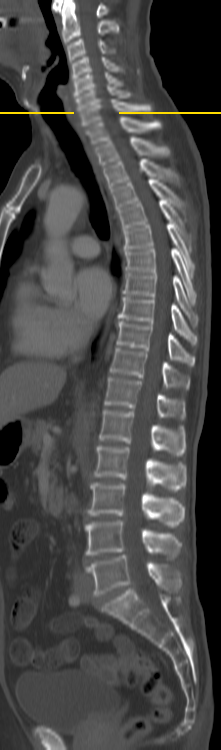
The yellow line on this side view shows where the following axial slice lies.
Level: C7.
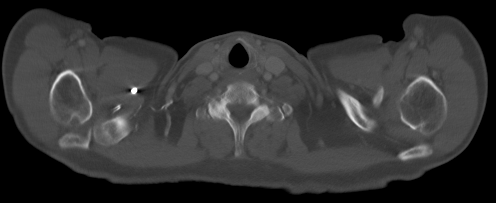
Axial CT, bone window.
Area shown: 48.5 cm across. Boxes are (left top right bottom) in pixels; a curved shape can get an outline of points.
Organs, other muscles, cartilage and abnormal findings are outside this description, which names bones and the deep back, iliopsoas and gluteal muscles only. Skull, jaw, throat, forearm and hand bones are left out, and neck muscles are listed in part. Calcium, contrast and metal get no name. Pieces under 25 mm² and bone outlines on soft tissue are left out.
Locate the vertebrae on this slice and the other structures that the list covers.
C7 vertebra: outline 244,82 253,85 258,95 273,101 271,103 262,97 257,99 258,105 267,105 259,108 265,115 248,125 242,144 237,146 229,122 225,118 212,117 209,102 204,98 210,96 219,102 218,96 228,89 228,85 and (235 150 240 155). Part of T1 at (260 105 283 120) and (195 108 207 118). The left 1st rib is at (282 104 291 112). The left clavicle is at (338 89 379 132). Right clavicle at (94 110 134 143). Left humerus at (397 75 447 135). Right humerus: (48 68 92 128). The left scapula is at (399 142 431 160) and (372 87 383 107). The right scapula is at (60 127 90 148). The left deep back muscles (part) are at (248 124 279 157). Right deep back muscles (part): (201 122 231 152).